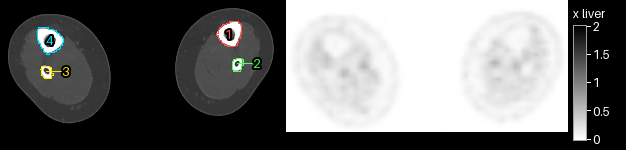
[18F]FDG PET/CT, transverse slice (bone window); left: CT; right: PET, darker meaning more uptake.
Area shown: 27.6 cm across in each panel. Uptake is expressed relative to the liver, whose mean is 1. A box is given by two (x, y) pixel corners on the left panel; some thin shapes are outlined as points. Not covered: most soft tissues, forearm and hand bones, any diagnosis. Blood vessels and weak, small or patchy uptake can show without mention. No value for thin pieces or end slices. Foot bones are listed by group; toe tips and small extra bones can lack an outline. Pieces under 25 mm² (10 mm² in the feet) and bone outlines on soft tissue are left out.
Lower legs.
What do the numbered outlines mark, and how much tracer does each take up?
1: left tibia, mean uptake 0.1 times the liver's
2: left fibula
3: right fibula
4: right tibia, mean uptake 0.1 times the liver's